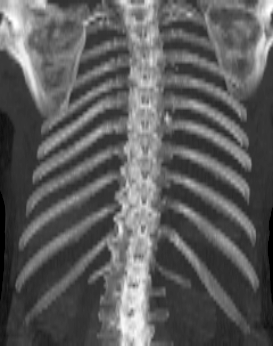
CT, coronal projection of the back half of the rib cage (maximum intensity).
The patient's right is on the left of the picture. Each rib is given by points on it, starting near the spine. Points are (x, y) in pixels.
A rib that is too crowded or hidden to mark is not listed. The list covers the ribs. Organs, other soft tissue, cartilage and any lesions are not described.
Right rib 1: (107, 11) (89, 19)
Left rib 1: (166, 8) (186, 7)
Right rib 2: (110, 24) (90, 28)
Left rib 2: (168, 20)
Right rib 3: (116, 45) (95, 51)
Left rib 3: (171, 33) (193, 39)
Right rib 4: (118, 62) (97, 72) (76, 83)
Left rib 4: (175, 56) (197, 60) (218, 70)
Right rib 5: (118, 82) (95, 92) (74, 107)
Left rib 5: (175, 81) (196, 84) (216, 93)
Right rib 6: (116, 99) (94, 110) (72, 129)
Left rib 6: (174, 101) (194, 106) (215, 116)
Right rib 7: (114, 125) (93, 135) (72, 152)
Left rib 7: (173, 124) (193, 126) (214, 138)
Right rib 8: (113, 151) (92, 162) (71, 174)
Left rib 8: (172, 149) (193, 156) (213, 166)
Right rib 9: (112, 176) (91, 189) (70, 203)
Left rib 9: (171, 175) (191, 185) (211, 197)
Right rib 10: (111, 208) (89, 221) (67, 236)
Left rib 10: (169, 203) (190, 213) (209, 230)
Right rib 11: (108, 237) (82, 264) (57, 288)
Left rib 11: (167, 233) (185, 249) (202, 271)
Right rib 12: (102, 270)
Left rib 12: (160, 268) (179, 279)